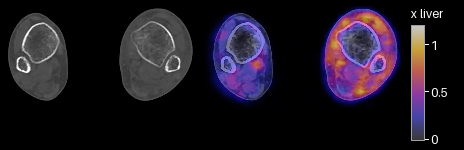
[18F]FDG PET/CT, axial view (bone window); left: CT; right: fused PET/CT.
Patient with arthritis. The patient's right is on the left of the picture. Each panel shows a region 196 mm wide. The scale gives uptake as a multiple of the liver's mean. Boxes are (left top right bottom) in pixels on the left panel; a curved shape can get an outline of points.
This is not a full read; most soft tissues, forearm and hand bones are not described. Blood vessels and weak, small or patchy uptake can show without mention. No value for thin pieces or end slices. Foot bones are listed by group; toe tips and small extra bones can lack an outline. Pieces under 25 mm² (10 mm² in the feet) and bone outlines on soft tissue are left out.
Lower legs.
Left fibula at (165 54 180 71). Right fibula: (16 55 30 73). Left tibia (132 20 176 66): mean uptake 0.1 times the liver's. The right tibia is at (22 21 59 62), mean uptake 0.1 times the liver's.
A focus of increased uptake lies in the left lower leg, next to the left tibia, at (156 15 166 22); peak uptake 1.0 times the liver's mean. There is a focus of increased uptake in the left lower leg, next to the left tibia (peak uptake 1.0 times the liver's mean), at (137 20 143 25). A focus of increased uptake lies in the left lower leg, next to the left tibia, at (169 17 176 27); peak uptake 0.9 times the liver's mean. A focus of increased uptake lies in the left lower leg, next to the left tibia, at (126 40 132 48); peak uptake 0.9 times the liver's mean. Blood vessels and other physiologic uptake can look like this, as can disease.